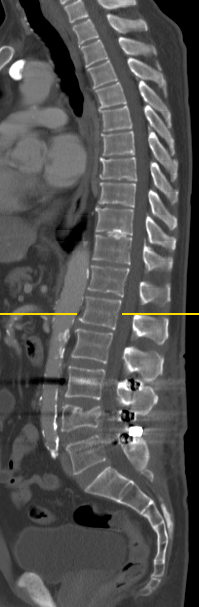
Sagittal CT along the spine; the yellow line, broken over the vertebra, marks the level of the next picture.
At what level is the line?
The line crosses the L1 vertebral body.
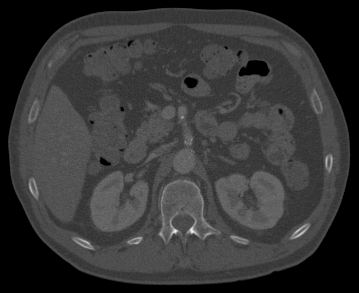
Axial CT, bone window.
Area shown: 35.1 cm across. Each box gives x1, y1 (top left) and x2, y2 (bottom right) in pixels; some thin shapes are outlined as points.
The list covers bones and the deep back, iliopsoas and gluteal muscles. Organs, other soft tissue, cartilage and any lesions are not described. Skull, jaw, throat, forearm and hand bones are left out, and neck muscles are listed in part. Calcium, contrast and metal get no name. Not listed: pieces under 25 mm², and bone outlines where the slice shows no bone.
The L1 vertebra is at x1=160 y1=180 x2=219 y2=244. The left 9th rib is at x1=311 y1=91 x2=322 y2=113. Left 10th rib at x1=325 y1=156 x2=332 y2=173. Left 11th rib at x1=290 y1=223 x2=309 y2=239. The left 12th rib is at x1=229 y1=236 x2=247 y2=244. Right 9th rib: x1=28 y1=100 x2=38 y2=122. The right 10th rib is at x1=29 y1=179 x2=38 y2=199. Right 11th rib at x1=72 y1=237 x2=93 y2=250. The right 12th rib is at x1=128 y1=237 x2=142 y2=244. Left deep back muscles: x1=189 y1=237 x2=270 y2=268. Right deep back muscles: x1=100 y1=240 x2=179 y2=270. The left psoas is at x1=209 y1=200 x2=215 y2=215.